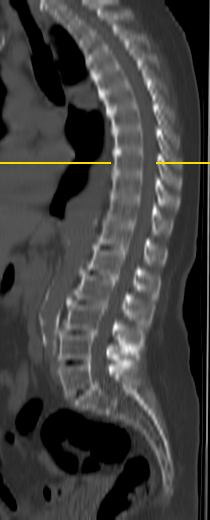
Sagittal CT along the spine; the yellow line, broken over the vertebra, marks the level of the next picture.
Level: T9.
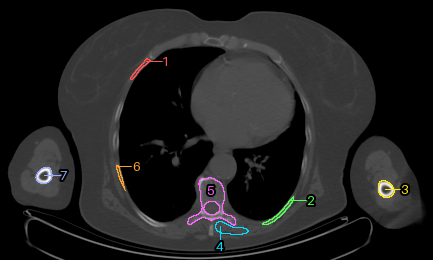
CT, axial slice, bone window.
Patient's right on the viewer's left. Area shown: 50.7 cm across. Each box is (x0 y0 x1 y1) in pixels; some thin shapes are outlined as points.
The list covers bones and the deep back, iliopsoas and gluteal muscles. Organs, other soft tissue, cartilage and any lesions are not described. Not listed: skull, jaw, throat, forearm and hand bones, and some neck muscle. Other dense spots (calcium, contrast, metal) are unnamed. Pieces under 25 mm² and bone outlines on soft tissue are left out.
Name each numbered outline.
1: right rib
2: left rib
3: left humerus
4: left paraspinal muscles
5: T9
6: right rib
7: right humerus
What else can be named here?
Part of T8: (209 225 212 235)
Sternum: (204 37 224 45)
Right paraspinal muscles: (175 221 207 234)
Right ribs: (115 103 121 121) and (113 133 118 150) and (137 211 166 226)
Left ribs: (302 97 308 112) and (306 127 310 143) and (302 156 306 175)